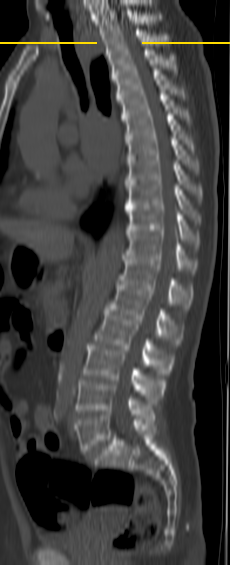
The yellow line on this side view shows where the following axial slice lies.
Level: T2.
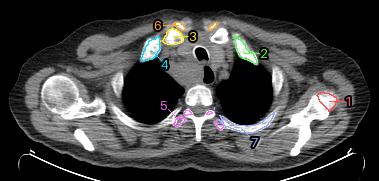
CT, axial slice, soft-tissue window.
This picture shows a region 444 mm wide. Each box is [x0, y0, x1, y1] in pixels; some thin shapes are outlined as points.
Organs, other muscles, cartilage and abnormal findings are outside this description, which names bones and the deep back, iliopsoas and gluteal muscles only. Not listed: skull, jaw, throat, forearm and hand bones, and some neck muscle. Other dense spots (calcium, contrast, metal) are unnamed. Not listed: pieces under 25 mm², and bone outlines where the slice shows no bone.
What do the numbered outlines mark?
1: left humerus
2: left 1st rib
3: right clavicle
4: right 1st rib
5: T3 vertebra
6: sternum
7: left 3rd rib
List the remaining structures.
T2 vertebra: [185, 85, 211, 105] and [187, 113, 213, 141]
Left 2nd rib: [272, 69, 282, 93]
Right 2nd rib: [112, 74, 122, 94]
Right 3rd rib: [114, 108, 140, 128] and [157, 105, 182, 127]
Left clavicle: [211, 28, 231, 43]
Right humerus: [42, 75, 79, 116]
Left scapula: [289, 95, 328, 154]
Right scapula: [64, 97, 105, 118] and [74, 129, 93, 149]
Left deep back muscles: [203, 122, 224, 141]
Right deep back muscles: [170, 120, 193, 141]